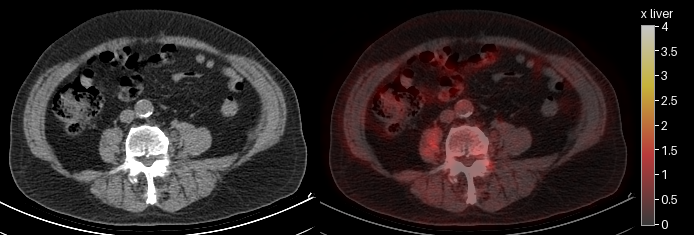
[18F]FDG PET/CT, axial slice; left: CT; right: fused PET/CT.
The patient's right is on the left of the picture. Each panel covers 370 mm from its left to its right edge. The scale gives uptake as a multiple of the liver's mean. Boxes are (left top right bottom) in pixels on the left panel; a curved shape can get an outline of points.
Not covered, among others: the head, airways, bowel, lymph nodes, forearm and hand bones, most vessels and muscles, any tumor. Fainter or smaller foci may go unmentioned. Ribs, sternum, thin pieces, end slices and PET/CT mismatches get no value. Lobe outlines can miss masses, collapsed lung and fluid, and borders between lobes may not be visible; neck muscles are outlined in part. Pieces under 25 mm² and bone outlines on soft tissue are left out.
Abdomen.
[{"structure": "aorta", "location": "(134 100 152 117)", "uptake": "about 0.6 x liver"}, {"structure": "IVC", "location": "(120 109 133 122)"}, {"structure": "left paraspinal muscles", "location": "(158 166 213 210)", "uptake": "about 0.3 x liver"}, {"structure": "right paraspinal muscles", "location": "(92 176 145 210)", "uptake": "about 0.5 x liver"}, {"structure": "left psoas muscle", "location": "(176 123 208 155)", "uptake": "about 0.3 x liver"}, {"structure": "right psoas muscle", "location": "(101 129 121 161)", "uptake": "about 1.0 x liver"}, {"structure": "vertebra", "location": "(112 126 167 203)", "uptake": "about 0.7 x liver"}]